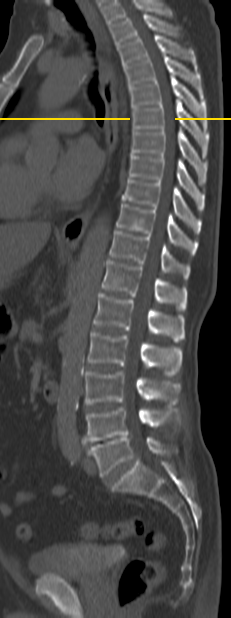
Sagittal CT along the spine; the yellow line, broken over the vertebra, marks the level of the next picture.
The slice is at T6.
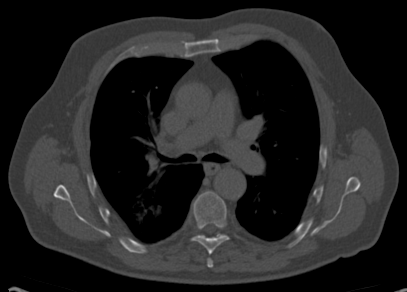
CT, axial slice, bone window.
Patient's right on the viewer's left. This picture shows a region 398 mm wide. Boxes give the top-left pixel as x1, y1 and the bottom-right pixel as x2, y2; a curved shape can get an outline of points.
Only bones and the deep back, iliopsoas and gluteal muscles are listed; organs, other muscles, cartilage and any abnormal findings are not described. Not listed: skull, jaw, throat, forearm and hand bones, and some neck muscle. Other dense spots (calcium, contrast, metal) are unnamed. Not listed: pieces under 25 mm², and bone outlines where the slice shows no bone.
Part of T5: x1=207 y1=258 x2=212 y2=267. T6 vertebra: x1=194 y1=191 x2=226 y2=228 and x1=190 y1=234 x2=229 y2=253. Left 4th rib: x1=319 y1=146 x2=326 y2=168. The left 5th rib is at x1=313 y1=186 x2=323 y2=203. Left 6th rib at x1=287 y1=220 x2=312 y2=247. Right 3rd rib at x1=105 y1=46 x2=139 y2=74. Right 4th rib at x1=88 y1=175 x2=95 y2=197. The right 5th rib is at x1=99 y1=208 x2=109 y2=224. Right 6th rib at x1=120 y1=238 x2=146 y2=253. Sternum: x1=183 y1=39 x2=221 y2=56. The left scapula is at outline 350,177 355,177 359,181 359,187 344,196 339,212 330,222 317,232 310,234 336,213 346,182. The right scapula is at outline 59,185 66,188 76,212 82,218 93,226 107,231 110,235 106,235 81,220 67,201 55,197 54,191. The left deep back muscles are at x1=216 y1=245 x2=250 y2=265. The right deep back muscles are at x1=171 y1=245 x2=204 y2=265.